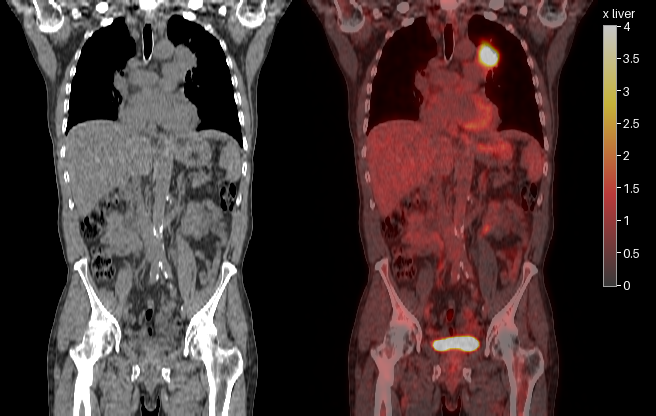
PET/CT with FDG, coronal reformat; left: CT; right: fused PET/CT.
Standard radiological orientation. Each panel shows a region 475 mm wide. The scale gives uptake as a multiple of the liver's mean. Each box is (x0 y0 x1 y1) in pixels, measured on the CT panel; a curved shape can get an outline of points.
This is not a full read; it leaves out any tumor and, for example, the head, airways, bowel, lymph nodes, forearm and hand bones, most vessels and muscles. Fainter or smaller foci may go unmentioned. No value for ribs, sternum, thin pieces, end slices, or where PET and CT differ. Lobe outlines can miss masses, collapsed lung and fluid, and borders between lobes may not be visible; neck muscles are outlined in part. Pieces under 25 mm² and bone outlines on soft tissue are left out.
The plane lies in the middle of the trunk.
The left adrenal gland is at (177 172 186 193). Urinary bladder (130 338 175 349): peak over 4 x liver, where the scale ends. The liver is at (67 122 153 215) and (204 131 214 137), mean uptake on this slice 1.0 times the whole liver's mean. The left lower lobe is at (200 91 241 143), mean uptake 0.3 times the liver's. Right lower lobe at (67 109 115 130). The right middle lobe is at (69 84 119 115), mean uptake 0.3 times the liver's. Left upper lobe, (168 16 232 105), mean uptake 0.3 times the liver's. The right upper lobe is at (72 19 133 90), mean uptake 0.3 times the liver's. The pancreas is at (192 172 210 187) and (128 197 132 205). The spleen is at (219 141 240 180), mean uptake 0.9 times the liver's. Stomach (173 134 210 165): mean uptake 1.1 times the liver's. The myocardium is at (163 103 194 130), mean uptake 1.5 times the liver's. Left atrium (134 88 174 124): mean uptake 0.8 times the liver's. The right atrium is at (121 106 142 127), mean uptake 0.8 times the liver's. The left ventricle is at (166 109 185 127). Aorta, (153 150 171 259) and (154 41 172 58) and (181 53 194 62), mean uptake 0.8 times the liver's. Left common iliac artery at (160 260 172 277). Left iliac artery at (181 307 184 309). The right common iliac artery is at (150 260 159 281). The right iliac artery is at (124 307 127 309). The left iliac vein is at (180 310 185 318). Right iliac vein at (123 310 127 318). The inferior vena cava is at (132 163 153 249) and (127 125 143 140), mean uptake 0.8 times the liver's. Pulmonary artery, (132 72 156 83) and (163 66 180 77), mean uptake 0.8 times the liver's. Left gluteus medius, (228 278 244 343), mean uptake 0.4 times the liver's. Right gluteus medius (58 282 79 340): mean uptake 0.5 times the liver's. Left gluteus minimus, (215 294 230 346), mean uptake 0.4 times the liver's. Right gluteus minimus, (77 282 89 331), mean uptake 0.5 times the liver's. Left iliopsoas, (176 238 220 315), mean uptake 0.3 times the liver's. Right iliopsoas, (91 269 130 318) and (93 369 98 381), mean uptake 0.5 times the liver's. Left ilium and acetabulum outline 223,263 231,263 235,271 228,278 227,284 224,285 212,316 216,334 214,337 207,337 206,334 202,334 194,343 191,340 188,344 187,356 184,356 187,328 193,316 196,316 206,306 206,303 218,290 222,281: mean uptake 0.7 times the liver's. Left inferior pubic (ischiopubic) ramus: (161 366 169 381). Right ilium and acetabulum outline 79,260 86,260 86,274 90,287 93,293 96,294 101,306 117,322 120,332 118,349 116,349 116,341 112,337 108,337 104,331 94,331 94,328 90,327 92,307 89,294 78,269 74,268 75,263 78,263: mean uptake 0.8 times the liver's. Right inferior pubic (ischiopubic) ramus: (132 366 139 381). Left clavicle at (189 0 201 8). Right clavicle at (97 3 107 12). Left femur, (191 332 242 415), mean uptake 0.5 times the liver's. Right femur (70 328 112 415): mean uptake 0.5 times the liver's. Left humerus, (236 0 265 27), mean uptake 0.2 times the liver's. Right humerus, (33 0 63 33), mean uptake 0.4 times the liver's. Left scapula: (219 6 225 15). Right scapula: (72 9 78 18). The vertebra is at (139 0 154 8). The right ribs are at (101 19 111 27) and (85 31 91 37) and (75 50 79 58) and (70 69 74 77) and (66 84 70 93) and (64 100 68 112) and (63 119 66 133) and (61 147 64 155) and (64 172 68 180). Left ribs: (183 9 194 21) and (205 25 212 33) and (220 41 225 49) and (227 59 231 68) and (232 78 236 87) and (235 94 240 102) and (238 113 243 124) and (243 138 246 149) and (242 163 246 174) and (237 197 240 202).
Focal uptake in the left lung field, in or next to the left upper lobe, at (175 38 199 71): peak over 4 x liver, where the scale ends.